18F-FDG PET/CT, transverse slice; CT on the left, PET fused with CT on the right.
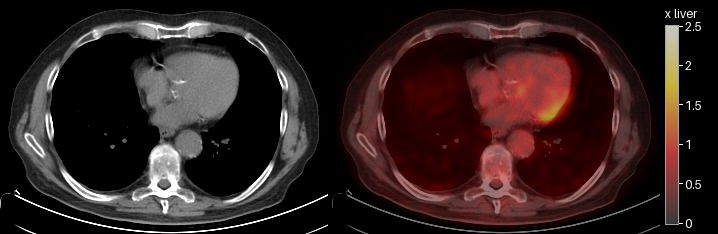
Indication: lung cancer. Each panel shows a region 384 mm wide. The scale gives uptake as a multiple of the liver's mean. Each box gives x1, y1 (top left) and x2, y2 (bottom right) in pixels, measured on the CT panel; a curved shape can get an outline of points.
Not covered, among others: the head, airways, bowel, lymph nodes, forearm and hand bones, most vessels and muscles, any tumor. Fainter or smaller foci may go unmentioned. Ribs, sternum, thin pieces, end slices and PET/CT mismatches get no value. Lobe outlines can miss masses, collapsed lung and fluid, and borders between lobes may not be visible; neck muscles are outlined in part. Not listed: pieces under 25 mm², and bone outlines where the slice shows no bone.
The slice passes through the chest.
The lower lobe of the left lung is at x1=186 y1=117 x2=279 y2=195, about 0.3 x liver. Lower lobe of the right lung, x1=52 y1=81 x2=158 y2=190, about 0.3 x liver. Middle lobe of the right lung x1=57 y1=35 x2=161 y2=94: about 0.2 x liver. Upper lobe of the left lung, x1=200 y1=33 x2=280 y2=122, about 0.2 x liver. Heart muscle: outline 220,58 228,58 236,63 240,72 240,86 229,110 221,116 209,118 204,113 222,106 231,94 234,84 232,69 226,64 219,64 201,84 194,85 188,80. Left atrium, x1=154 y1=99 x2=202 y2=127, about 0.7 x liver. Right atrium x1=134 y1=64 x2=167 y2=107: about 0.6 x liver. Left ventricle, x1=181 y1=65 x2=233 y2=112, about 0.8 x liver. Right ventricle, x1=165 y1=52 x2=217 y2=81, about 0.6 x liver. Aorta, x1=175 y1=130 x2=202 y2=158, about 0.7 x liver. Left paraspinal muscles, x1=169 y1=199 x2=203 y2=214, about 0.4 x liver. Right paraspinal muscles, x1=124 y1=197 x2=159 y2=212, about 0.4 x liver. Right scapula: x1=25 y1=133 x2=44 y2=156. Sternum at x1=155 y1=25 x2=190 y2=38. The vertebrae (parts of two levels) are at x1=132 y1=146 x2=194 y2=201 and x1=161 y1=200 x2=167 y2=211, about 0.6 x liver. Right ribs at x1=76 y1=33 x2=94 y2=46 and x1=47 y1=68 x2=57 y2=90 and x1=46 y1=115 x2=53 y2=140 and outline 64,172 87,191 97,195 116,196 116,198 95,200 85,197 71,186 63,175. The left ribs are at x1=248 y1=37 x2=268 y2=54 and x1=277 y1=71 x2=287 y2=90 and x1=279 y1=111 x2=286 y2=135 and outline 271,164 271,169 265,179 250,194 236,202 225,202 243,193.